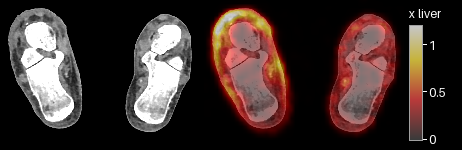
18F-FDG PET/CT, axial slice; left: CT; right: fused PET/CT.
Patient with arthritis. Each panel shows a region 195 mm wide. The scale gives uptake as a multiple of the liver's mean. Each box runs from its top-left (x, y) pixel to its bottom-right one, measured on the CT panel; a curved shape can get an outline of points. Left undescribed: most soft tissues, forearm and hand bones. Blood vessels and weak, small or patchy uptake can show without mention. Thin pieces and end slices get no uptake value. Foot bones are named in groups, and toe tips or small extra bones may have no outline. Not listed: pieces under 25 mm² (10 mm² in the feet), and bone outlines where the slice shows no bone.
Ankle or foot level.
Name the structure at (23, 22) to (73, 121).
Right tarsal bones, about 0.1 x liver.
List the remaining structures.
Left tarsal bones: (134, 22) to (182, 123); about 0.1 x liver
Focal uptake in the right ankle or foot, at (10, 10) to (40, 50): peak above the display maximum of 1.2 x liver. Focal uptake in the right ankle or foot, next to the right tarsal bones, at (52, 18) to (63, 29): up to 1.0 x liver. Blood vessels and other physiologic uptake can look like this, as can disease.